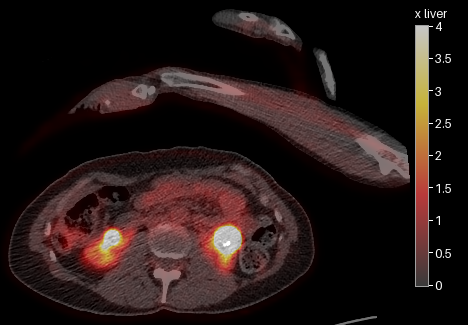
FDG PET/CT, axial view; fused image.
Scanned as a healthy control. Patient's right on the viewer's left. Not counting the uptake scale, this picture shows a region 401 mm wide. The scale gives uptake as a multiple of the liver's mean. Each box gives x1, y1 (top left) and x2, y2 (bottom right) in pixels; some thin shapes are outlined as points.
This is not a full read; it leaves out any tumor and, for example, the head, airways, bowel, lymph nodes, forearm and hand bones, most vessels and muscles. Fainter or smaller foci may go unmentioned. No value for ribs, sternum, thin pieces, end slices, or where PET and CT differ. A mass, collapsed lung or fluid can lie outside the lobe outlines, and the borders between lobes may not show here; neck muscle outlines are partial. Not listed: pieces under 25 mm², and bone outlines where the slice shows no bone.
Abdominal level.
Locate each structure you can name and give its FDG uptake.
Left kidney: x1=219 y1=252 x2=236 y2=268. Right kidney x1=84 y1=235 x2=119 y2=267: mean uptake 1.9 times the liver's. Stomach: x1=151 y1=175 x2=175 y2=190. The aorta is at x1=171 y1=206 x2=189 y2=224, mean uptake 0.7 times the liver's. The left deep back muscles are at x1=170 y1=278 x2=229 y2=306, mean uptake 0.2 times the liver's. Right deep back muscles x1=101 y1=273 x2=160 y2=305: mean uptake 0.2 times the liver's. Left psoas x1=190 y1=238 x2=211 y2=269: mean uptake 0.4 times the liver's. The right psoas is at x1=122 y1=233 x2=146 y2=265, mean uptake 0.3 times the liver's. The vertebra is at x1=156 y1=253 x2=180 y2=257 and outline 156,269 161,269 167,273 177,270 180,273 177,279 169,281 166,287 165,302 161,302 162,280 160,277 153,275. Right rib: x1=50 y1=250 x2=54 y2=258.
Increased uptake in or close to the right kidney lies at x1=95 y1=228 x2=123 y2=262; peak above 4 times the liver's mean, the top of the scale.
There is also increased uptake at x1=209 y1=224 x2=242 y2=264 (peak above 4 times the liver's mean, the top of the scale).